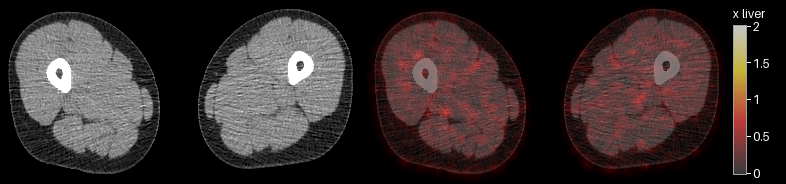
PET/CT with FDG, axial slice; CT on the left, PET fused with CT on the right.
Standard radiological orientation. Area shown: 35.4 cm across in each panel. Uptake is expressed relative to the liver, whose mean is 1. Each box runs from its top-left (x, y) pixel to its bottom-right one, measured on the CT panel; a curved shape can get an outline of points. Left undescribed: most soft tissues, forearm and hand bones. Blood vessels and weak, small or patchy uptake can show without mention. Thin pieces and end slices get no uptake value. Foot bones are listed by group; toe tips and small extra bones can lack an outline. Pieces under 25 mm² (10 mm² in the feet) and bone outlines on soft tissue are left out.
Thigh level.
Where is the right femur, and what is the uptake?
At (46, 57) to (71, 93); mean uptake 0.1 times the liver's.
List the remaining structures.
Left femur: (287, 50) to (313, 85); mean uptake 0.1 times the liver's